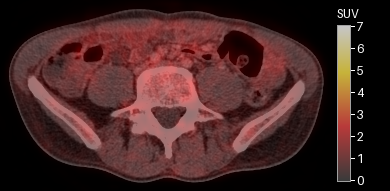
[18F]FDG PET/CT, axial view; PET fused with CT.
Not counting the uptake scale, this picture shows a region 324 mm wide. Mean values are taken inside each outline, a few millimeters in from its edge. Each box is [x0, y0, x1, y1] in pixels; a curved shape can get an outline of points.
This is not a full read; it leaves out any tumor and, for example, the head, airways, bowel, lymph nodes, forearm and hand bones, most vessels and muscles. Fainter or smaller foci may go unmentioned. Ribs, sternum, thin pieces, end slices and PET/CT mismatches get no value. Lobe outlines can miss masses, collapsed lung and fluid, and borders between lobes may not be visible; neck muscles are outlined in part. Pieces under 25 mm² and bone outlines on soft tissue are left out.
Lower abdomen, at the iliac crests.
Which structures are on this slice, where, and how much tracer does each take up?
[{"structure": "left iliac artery", "location": "[183, 58, 191, 67]"}, {"structure": "right iliac artery", "location": "[150, 52, 159, 62]"}, {"structure": "right iliac vein", "location": "[135, 64, 145, 73]"}, {"structure": "left deep back muscles", "location": "[177, 132, 228, 173]", "uptake": "SUVmean about 0.8"}, {"structure": "right deep back muscles", "location": "[104, 129, 162, 173]", "uptake": "SUVmean about 0.8"}, {"structure": "left gluteus medius", "location": "[261, 114, 290, 139]"}, {"structure": "right gluteus medius", "location": "[47, 111, 77, 139]"}, {"structure": "left psoas", "location": "[198, 68, 241, 108]", "uptake": "SUVmean about 0.8"}, {"structure": "right psoas", "location": "[88, 67, 132, 105]", "uptake": "SUVmean about 0.8"}, {"structure": "left ilium", "location": "outline 298,80 303,81 303,93 299,99 237,153 232,144 241,129 276,108", "uptake": "SUVmean about 1.3"}, {"structure": "right ilium", "location": "outline 29,75 34,75 53,100 77,115 97,135 99,148 87,147 65,120 32,93 27,85", "uptake": "SUVmean about 1.2"}, {"structure": "vertebra", "location": "outline 170,66 185,69 191,75 199,102 222,117 195,119 193,130 184,131 171,141 171,154 167,157 159,137 145,130 138,133 140,123 137,120 112,114 128,108 137,100 138,78 143,72", "uptake": "SUVmean about 1.6"}]